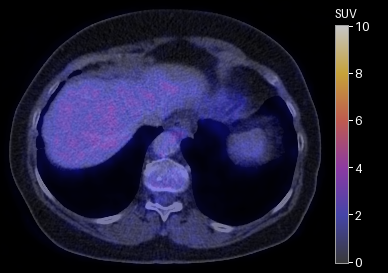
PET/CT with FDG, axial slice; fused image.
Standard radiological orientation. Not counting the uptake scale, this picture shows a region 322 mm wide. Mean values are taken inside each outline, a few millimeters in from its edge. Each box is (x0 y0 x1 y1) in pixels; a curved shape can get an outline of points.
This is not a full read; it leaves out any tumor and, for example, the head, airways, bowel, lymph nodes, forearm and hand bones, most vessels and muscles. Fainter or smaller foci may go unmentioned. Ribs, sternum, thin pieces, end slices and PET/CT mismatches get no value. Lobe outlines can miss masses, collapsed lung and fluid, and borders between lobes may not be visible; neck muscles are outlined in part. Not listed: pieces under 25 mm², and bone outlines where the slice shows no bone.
Lower chest and upper abdomen.
| Structure | Location | Uptake |
|---|---|---|
| liver | (43 64 206 166) | mean SUV 2.2 |
| lower lobe of the left lung | (182 98 297 223) | mean SUV 0.3 |
| lower lobe of the right lung | (38 129 162 217) and (36 138 40 146) | mean SUV 0.3 |
| spleen | (232 129 265 159) | mean SUV 1.5 |
| aorta | (152 132 177 156) | mean SUV 2.0 |
| IVC | (138 112 163 126) | - |
| left paraspinal muscles | (169 215 220 245) | mean SUV 1.0 |
| right paraspinal muscles | (104 214 159 242) | mean SUV 0.8 |
| vertebrae (parts of two levels) | (146 158 186 176) and (146 183 177 191) and (146 201 182 219) | - |
| right ribs | (49 84 57 94) and (33 112 39 126) and (36 170 54 200) and (95 214 120 223) | - |
| left ribs | (287 103 296 116) and (298 135 303 151) and (272 190 291 213) and (210 223 232 231) | - |